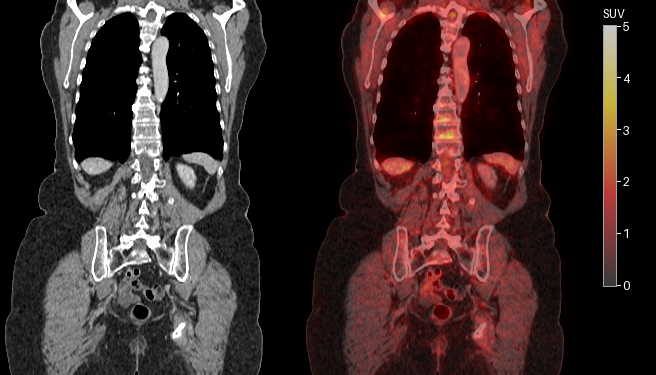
PET/CT with FDG, coronal reformat; CT on the left, PET fused with CT on the right.
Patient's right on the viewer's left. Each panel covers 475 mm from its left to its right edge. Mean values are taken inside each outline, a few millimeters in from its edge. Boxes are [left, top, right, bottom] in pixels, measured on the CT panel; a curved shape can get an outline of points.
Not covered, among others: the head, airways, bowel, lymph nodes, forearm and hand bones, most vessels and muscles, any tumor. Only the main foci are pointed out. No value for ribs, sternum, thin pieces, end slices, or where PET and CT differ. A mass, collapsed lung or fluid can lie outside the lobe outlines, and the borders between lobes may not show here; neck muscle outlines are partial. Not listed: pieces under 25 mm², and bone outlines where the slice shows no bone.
The plane lies in the back part of the trunk.
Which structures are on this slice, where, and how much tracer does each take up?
| Structure | Location | Uptake |
|---|---|---|
| left kidney | [176, 165, 195, 186] | - |
| liver | [82, 157, 111, 173] | mean SUV 2.1 |
| lower lobe of the left lung | [160, 66, 222, 160] | mean SUV 0.3, well below the liver |
| lower lobe of the right lung | [72, 56, 140, 162] | mean SUV 0.3, well below the liver |
| upper lobe of the left lung | [161, 13, 214, 81] | mean SUV 0.4, well below the liver |
| upper lobe of the right lung | [84, 13, 140, 72] | mean SUV 0.4, well below the liver |
| spleen | [182, 152, 217, 173] | mean SUV 1.9, similar to the liver |
| aorta | [151, 37, 168, 102] | mean SUV 1.5, below the liver |
| left paraspinal muscles | [149, 202, 179, 228] and [157, 0, 169, 5] | mean SUV 0.7 |
| right paraspinal muscles | [102, 184, 137, 237] and [131, 0, 145, 6] | mean SUV 1.1 |
| left gluteus maximus | [187, 261, 233, 374] | mean SUV 0.7 |
| right gluteus maximus | [45, 251, 99, 374] | mean SUV 0.6 |
| left gluteus medius | [188, 232, 209, 280] | mean SUV 0.9 |
| right gluteus medius | [81, 229, 95, 263] | mean SUV 0.9 |
| left iliac bone | [171, 225, 191, 280] | mean SUV 1.1 |
| left ischium | [171, 322, 184, 338] | - |
| right iliac bone | [91, 225, 107, 280] | mean SUV 1.1 |
| sacrum | [107, 242, 150, 276] and [146, 240, 173, 273] | mean SUV 1.1 |
| left scapula | outline 233,0 242,0 244,5 239,10 231,12 224,24 225,42 231,66 230,85 228,91 226,91 228,66 223,28 212,13 220,15 228,11 232,8 | mean SUV 0.8 |
| right scapula | outline 67,0 75,0 78,10 84,15 90,13 90,16 81,24 73,41 72,57 69,72 67,75 67,85 64,85 63,82 70,65 71,47 76,30 79,25 79,19 74,14 71,7 68,5 | mean SUV 1.6 |
| vertebrae (parts of 16 levels) | [145, 2, 162, 10] and [131, 6, 145, 16] and [154, 9, 163, 25] and [140, 22, 156, 36] and [140, 37, 153, 48] and [140, 49, 148, 51] and [140, 69, 145, 72] and [141, 77, 148, 80] and [138, 81, 149, 93] and [132, 94, 153, 106] and [132, 107, 158, 123] and [133, 124, 159, 140] and [134, 141, 159, 155] and [131, 159, 139, 170] and [154, 159, 158, 170] and [131, 174, 137, 183] and [138, 174, 164, 200] and [131, 193, 134, 196] and [154, 193, 158, 200] and [168, 199, 172, 201] and [138, 201, 148, 213] and [136, 216, 147, 228] and [124, 229, 156, 241] | mean SUV 1.7 |
| right ribs | [115, 6, 130, 12] and [138, 19, 140, 25] and [98, 21, 104, 25] and [90, 32, 95, 36] and [85, 41, 89, 50] and [81, 58, 84, 68] and [77, 75, 81, 85] and [76, 92, 78, 102] and [71, 114, 74, 123] and [70, 137, 71, 143] and [73, 159, 76, 168] | - |
| left ribs | [165, 11, 172, 14] and [188, 13, 198, 21] and [204, 30, 209, 35] and [208, 41, 213, 48] and [211, 54, 215, 63] and [214, 69, 217, 78] and [215, 84, 219, 93] and [216, 101, 219, 110] and [220, 120, 223, 128] and [223, 142, 226, 151] and [218, 167, 221, 173] | - |